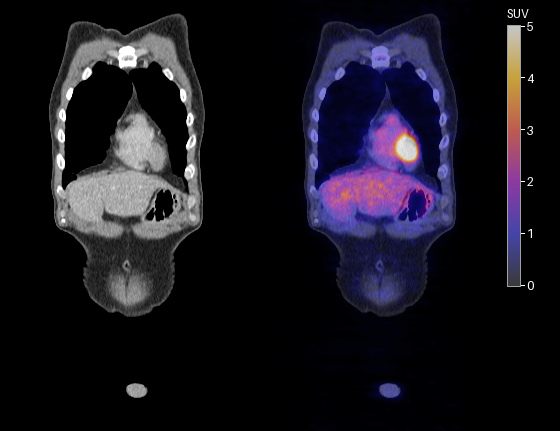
PET/CT with FDG, coronal slice; CT on the left, PET fused with CT on the right.
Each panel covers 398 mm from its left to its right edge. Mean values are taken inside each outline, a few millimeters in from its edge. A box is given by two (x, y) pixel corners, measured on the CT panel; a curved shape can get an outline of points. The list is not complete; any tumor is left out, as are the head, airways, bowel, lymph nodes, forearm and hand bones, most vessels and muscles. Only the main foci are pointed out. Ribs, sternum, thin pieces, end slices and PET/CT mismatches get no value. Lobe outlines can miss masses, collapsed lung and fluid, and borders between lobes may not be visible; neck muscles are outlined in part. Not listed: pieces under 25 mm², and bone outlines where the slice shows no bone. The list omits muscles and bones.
The plane lies in the front part of the trunk.
The liver is at (68, 171)-(165, 222), mean SUV 2.1. The lower lobe of the right lung is at outline (79, 167) (82, 168) (77, 171) (69, 172) (73, 176) (73, 179) (68, 181) (66, 185) (63, 186) (62, 178) (65, 171) (73, 171) (74, 169) (78, 169). Middle lobe of the right lung (65, 105)-(120, 170): mean SUV 0.4, well below the liver. Upper lobe of the left lung, (130, 66)-(186, 173), mean SUV 0.3, well below the liver. Upper lobe of the right lung (70, 64)-(131, 111): mean SUV 0.4, well below the liver. The stomach with its contents is at (143, 187)-(179, 220), mean SUV 1.3, below the liver. The heart muscle is at (150, 141)-(167, 170), peak above the display maximum of SUV 5. Right ventricle (116, 112)-(155, 170): mean SUV 2.1, similar to the liver.